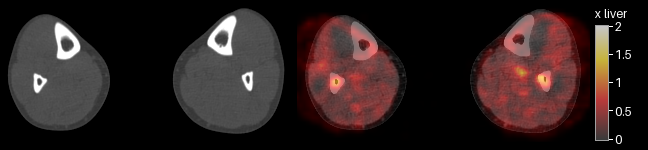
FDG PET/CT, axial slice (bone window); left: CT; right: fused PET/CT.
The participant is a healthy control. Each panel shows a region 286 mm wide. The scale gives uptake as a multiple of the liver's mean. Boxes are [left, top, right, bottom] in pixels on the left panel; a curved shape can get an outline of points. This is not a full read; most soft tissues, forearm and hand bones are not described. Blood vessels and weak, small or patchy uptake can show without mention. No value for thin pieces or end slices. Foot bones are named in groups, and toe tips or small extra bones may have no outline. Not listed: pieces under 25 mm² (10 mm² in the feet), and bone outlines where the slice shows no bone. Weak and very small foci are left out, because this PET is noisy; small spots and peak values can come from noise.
The slice passes through the lower legs.
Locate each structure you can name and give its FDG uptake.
| Structure | Location | Uptake |
|---|---|---|
| left fibula | [241, 70, 253, 91] | - |
| right fibula | [33, 72, 46, 93] | - |
| left tibia | [207, 14, 236, 56] | mean uptake 0.3 times the liver's |
| right tibia | [53, 21, 80, 60] | mean uptake 0.4 times the liver's |